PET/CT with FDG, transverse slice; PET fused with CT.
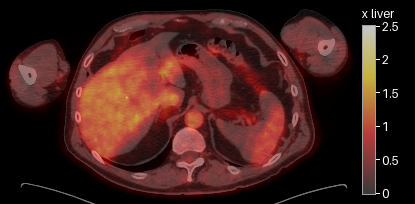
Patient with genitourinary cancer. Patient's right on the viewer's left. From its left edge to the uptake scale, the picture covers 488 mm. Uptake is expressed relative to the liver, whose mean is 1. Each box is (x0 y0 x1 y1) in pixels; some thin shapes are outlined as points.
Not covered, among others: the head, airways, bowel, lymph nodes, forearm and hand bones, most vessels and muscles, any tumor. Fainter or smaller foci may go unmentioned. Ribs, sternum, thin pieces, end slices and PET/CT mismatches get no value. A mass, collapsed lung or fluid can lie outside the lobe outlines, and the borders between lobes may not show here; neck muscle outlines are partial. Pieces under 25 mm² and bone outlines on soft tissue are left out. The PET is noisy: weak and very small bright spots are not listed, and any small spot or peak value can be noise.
Level of the lung bases and upper abdomen.
Structures:
- Right adrenal: (155 106 164 121)
- Liver: (80 32 185 157); mean uptake on this slice 1.0 times the whole liver's mean
- Lower lobe of the right lung: outline 169,142 170,147 164,159 151,169 132,171 114,164 128,167 145,164 161,154
- Spleen: (216 92 283 162); about 0.7 x liver
- Stomach with its contents: (176 41 232 107); about 0.5 x liver
- Aorta: (185 109 202 127); about 1.1 x liver
- IVC: (160 98 176 105)
- Portal or splenic vein: (160 77 166 83)
- Left paraspinal muscles: (195 164 233 184); about 0.4 x liver
- Right paraspinal muscles: (147 167 186 185); about 0.4 x liver
- Left humerus: (318 39 334 55); about 0.4 x liver
- Right humerus: (19 65 36 84); about 0.3 x liver
- Vertebra: (172 128 204 153) and outline 197,160 203,161 201,164 194,167 189,181 188,170 185,166 179,166 178,163 185,162 190,164; about 0.6 x liver
- Right ribs: (84 53 92 66) and (76 87 80 96) and (75 112 79 122) and (91 150 103 162) and (132 173 145 179)
- Left ribs: (278 51 287 64) and (291 85 296 95) and (293 113 297 126) and (263 153 280 165) and (227 166 239 173)